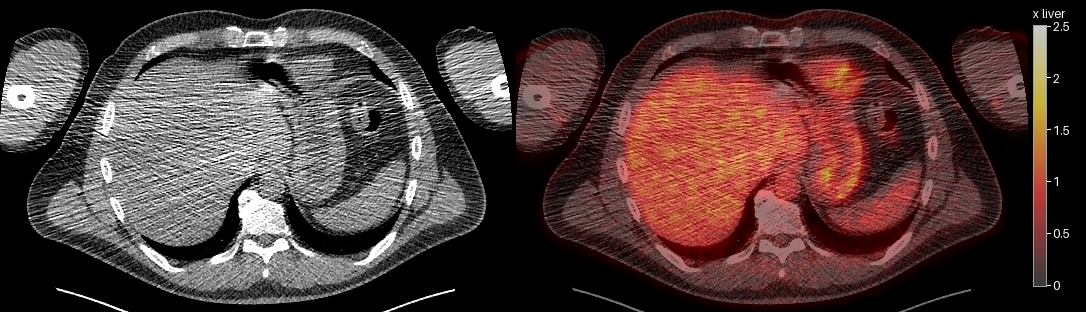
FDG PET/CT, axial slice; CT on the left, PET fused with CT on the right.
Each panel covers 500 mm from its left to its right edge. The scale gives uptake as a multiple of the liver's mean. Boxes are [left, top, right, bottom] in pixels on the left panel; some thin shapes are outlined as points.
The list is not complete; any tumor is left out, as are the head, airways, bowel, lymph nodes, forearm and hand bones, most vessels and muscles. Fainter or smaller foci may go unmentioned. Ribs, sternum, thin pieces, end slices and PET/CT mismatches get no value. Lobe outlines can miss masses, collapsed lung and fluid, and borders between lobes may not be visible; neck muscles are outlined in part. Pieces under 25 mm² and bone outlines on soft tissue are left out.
Lower chest and upper abdomen.
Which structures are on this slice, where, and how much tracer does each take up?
| Structure | Location | Uptake |
|---|---|---|
| liver | [112, 60, 292, 243] | here 1.0 times the whole liver's mean |
| left lower lobe | outline 292,196 301,214 313,227 333,235 364,232 380,226 399,209 400,212 389,231 370,248 354,254 330,254 313,248 293,228 288,217 | mean uptake 0.3 times the liver's |
| right lower lobe | outline 247,178 248,186 237,198 237,228 231,240 215,254 197,260 178,260 156,251 144,238 175,247 194,245 211,238 226,217 230,198 | mean uptake 0.4 times the liver's |
| right middle lobe | [140, 55, 168, 72] | - |
| left upper lobe | [370, 60, 390, 83] | - |
| spleen | [315, 161, 404, 229] | mean uptake 0.6 times the liver's |
| stomach | [261, 61, 347, 200] | mean uptake 0.8 times the liver's |
| aorta | [259, 173, 284, 198] | mean uptake 0.8 times the liver's |
| inferior vena cava | [236, 161, 252, 175] | - |
| left deep back muscles | [272, 253, 331, 283] | mean uptake 0.3 times the liver's |
| right deep back muscles | [200, 254, 260, 284] | mean uptake 0.4 times the liver's |
| left humerus | [491, 75, 509, 97] | mean uptake 0.2 times the liver's |
| right humerus | [7, 85, 35, 109] | mean uptake 0.2 times the liver's |
| sternum | [241, 32, 275, 45] | - |
| vertebrae (parts of two levels) | [241, 198, 287, 233] and [274, 238, 283, 244] and [244, 239, 254, 244] and outline 283,242 287,242 287,247 272,252 267,263 259,253 243,249 244,244 270,248 | mean uptake 0.4 times the liver's |
| right ribs | [103, 102, 114, 130] and [101, 157, 110, 180] and [111, 197, 122, 220] and [140, 244, 180, 270] and [209, 245, 237, 263] | - |
| left ribs | [358, 42, 370, 55] and [400, 82, 411, 107] and [412, 136, 420, 156] and [406, 181, 416, 203] and [355, 231, 396, 263] and [293, 242, 314, 255] | - |